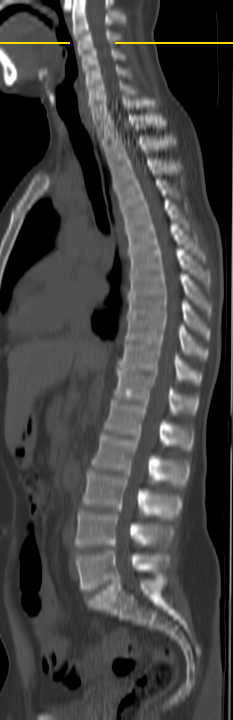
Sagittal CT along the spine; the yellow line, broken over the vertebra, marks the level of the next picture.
The line crosses the C3 vertebral body.
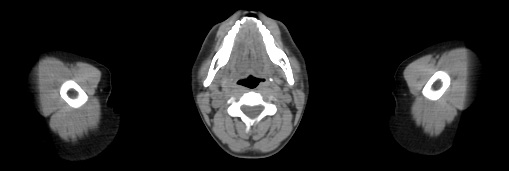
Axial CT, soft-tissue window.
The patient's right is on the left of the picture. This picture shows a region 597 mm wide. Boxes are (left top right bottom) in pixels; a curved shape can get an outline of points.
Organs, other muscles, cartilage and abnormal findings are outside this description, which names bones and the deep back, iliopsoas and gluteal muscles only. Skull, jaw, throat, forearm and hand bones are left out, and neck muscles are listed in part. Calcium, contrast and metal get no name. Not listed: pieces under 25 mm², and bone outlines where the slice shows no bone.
Anatomy:
- C3 vertebra: (228 92 275 130)
- Part of C4: (266 105 274 108)
- Left humerus: (423 71 449 100)
- Right humerus: (61 81 86 107)